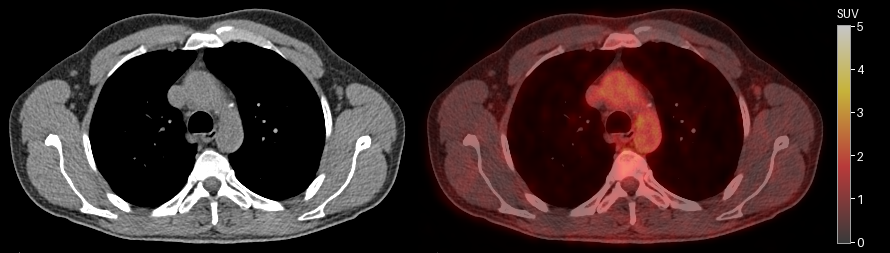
FDG PET/CT, axial view; CT on the left, PET fused with CT on the right.
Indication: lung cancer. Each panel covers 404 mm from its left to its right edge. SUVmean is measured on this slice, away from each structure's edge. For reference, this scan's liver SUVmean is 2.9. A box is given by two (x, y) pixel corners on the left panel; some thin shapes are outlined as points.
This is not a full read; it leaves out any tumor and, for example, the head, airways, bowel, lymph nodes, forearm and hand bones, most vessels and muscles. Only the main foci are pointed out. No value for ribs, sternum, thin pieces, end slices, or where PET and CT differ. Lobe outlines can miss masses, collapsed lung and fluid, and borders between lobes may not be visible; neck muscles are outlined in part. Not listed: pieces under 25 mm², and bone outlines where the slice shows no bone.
The slice passes through the chest.
| Structure | Location | Uptake |
|---|---|---|
| left lower lobe | (229, 153)-(314, 199) | SUVmean 0.4, well below the liver |
| left upper lobe | (204, 43)-(325, 172) | SUVmean 0.4, well below the liver |
| right upper lobe | (90, 50)-(195, 205) | SUVmean 0.4, well below the liver |
| aorta | (186, 72)-(243, 151) | SUVmean 2.0, below the liver |
| left deep back muscles | (219, 201)-(249, 226) | SUVmean 0.8 |
| right deep back muscles | (178, 203)-(209, 226) | SUVmean 0.8 |
| left scapula | outline (362, 136) (368, 136) (370, 143) (358, 152) (349, 181) (324, 205) (323, 215) (300, 219) (305, 213) (320, 206) (344, 184) (352, 167) (357, 140) | - |
| right scapula | outline (51, 134) (60, 141) (63, 169) (75, 189) (91, 205) (107, 210) (116, 217) (81, 209) (83, 204) (80, 197) (61, 170) (58, 150) (45, 143) | - |
| sternum | (185, 31)-(221, 49) | - |
| vertebrae (parts of two levels) | (192, 150)-(228, 179) and outline (218, 177) (223, 177) (230, 189) (243, 195) (249, 206) (242, 208) (231, 197) (226, 194) (219, 194) (222, 181) and (179, 183)-(208, 212) and (212, 201)-(217, 223) | SUVmean 1.7 |
| right ribs | (107, 47)-(145, 75) and (84, 135)-(95, 169) and outline (191, 175) (195, 182) (177, 210) (172, 214) (167, 212) (156, 214) (156, 209) (174, 198) (186, 186) and (109, 195)-(129, 211) | - |
| left ribs | (264, 43)-(286, 58) and (321, 98)-(331, 135) and outline (231, 170) (244, 187) (274, 201) (280, 208) (267, 209) (251, 204) (245, 195) (228, 181) (227, 176) and (306, 175)-(323, 199) | - |